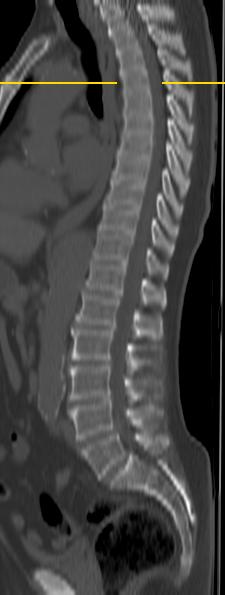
Sagittal CT along the spine; the yellow line, broken over the vertebra, marks the level of the next picture.
Level: T4.
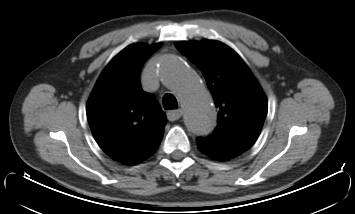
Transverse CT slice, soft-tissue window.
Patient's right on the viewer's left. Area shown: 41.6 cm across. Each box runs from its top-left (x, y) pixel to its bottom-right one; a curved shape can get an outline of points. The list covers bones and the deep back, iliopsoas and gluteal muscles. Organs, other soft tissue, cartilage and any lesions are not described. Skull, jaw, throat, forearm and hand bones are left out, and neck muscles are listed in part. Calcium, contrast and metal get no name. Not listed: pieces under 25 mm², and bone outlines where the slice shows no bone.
T4 vertebra at (164, 126) to (189, 153) and (160, 159) to (193, 175). Left 2nd rib at (223, 39) to (246, 61). Left 3rd rib: (268, 99) to (274, 119). Left 4th rib at (253, 131) to (266, 154). The left 5th rib is at (214, 165) to (228, 168). Right 2nd rib: (107, 49) to (118, 62). Right 3rd rib at (79, 106) to (85, 126). Right 4th rib at (86, 136) to (99, 157). Sternum: (159, 24) to (187, 40). Left scapula at outline (293, 126) (305, 127) (306, 130) (301, 134) (295, 134) (290, 139) (286, 150) (264, 169) (261, 174) (263, 179) (252, 183) (237, 183) (239, 178) (245, 180) (253, 176) (286, 147) (290, 129). Right scapula: outline (59, 131) (64, 133) (73, 156) (83, 165) (108, 180) (115, 180) (115, 182) (103, 183) (97, 174) (77, 162) (69, 154) (65, 143) (50, 135) (51, 132). The left deep back muscles are at (182, 166) to (207, 183). The right deep back muscles are at (146, 167) to (173, 184).